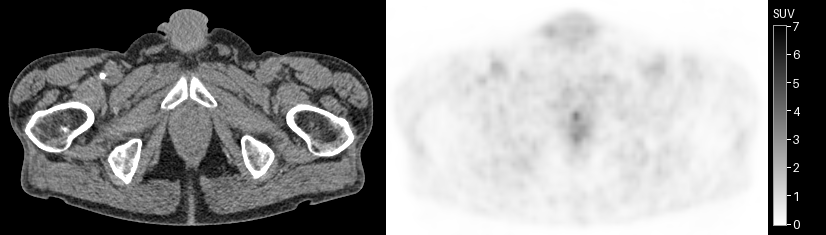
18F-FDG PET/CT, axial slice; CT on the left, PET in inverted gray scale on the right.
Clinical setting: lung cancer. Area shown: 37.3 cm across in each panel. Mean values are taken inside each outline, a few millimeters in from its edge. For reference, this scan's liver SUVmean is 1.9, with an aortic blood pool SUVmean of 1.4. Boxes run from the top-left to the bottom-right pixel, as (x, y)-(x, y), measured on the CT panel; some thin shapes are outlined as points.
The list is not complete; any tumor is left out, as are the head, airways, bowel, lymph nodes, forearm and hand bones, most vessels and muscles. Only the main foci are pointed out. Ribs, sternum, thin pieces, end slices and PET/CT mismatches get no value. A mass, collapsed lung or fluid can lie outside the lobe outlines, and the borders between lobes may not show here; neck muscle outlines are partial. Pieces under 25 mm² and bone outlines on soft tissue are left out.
Pelvis.
Structures:
- Left gluteus maximus: (206, 160)-(353, 211); SUVmean 0.5
- Right gluteus maximus: (29, 158)-(176, 211); SUVmean 0.5
- Left iliopsoas: (280, 83)-(304, 102); SUVmean 0.7
- Right iliopsoas: (77, 80)-(102, 102); SUVmean 0.8
- Left ischium: (242, 135)-(273, 177); SUVmean 0.8
- Left pubic bone: (191, 75)-(216, 110); SUVmean 1.3
- Right ischium: (108, 138)-(141, 182); SUVmean 0.9
- Right pubic bone: (162, 77)-(187, 110); SUVmean 1.4
- Left femur: (286, 104)-(353, 155); SUVmean 0.3
- Right femur: (26, 101)-(93, 151); SUVmean 0.3